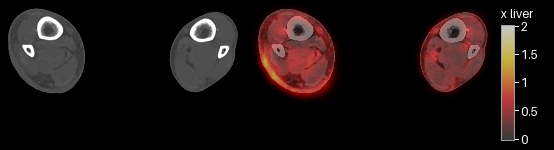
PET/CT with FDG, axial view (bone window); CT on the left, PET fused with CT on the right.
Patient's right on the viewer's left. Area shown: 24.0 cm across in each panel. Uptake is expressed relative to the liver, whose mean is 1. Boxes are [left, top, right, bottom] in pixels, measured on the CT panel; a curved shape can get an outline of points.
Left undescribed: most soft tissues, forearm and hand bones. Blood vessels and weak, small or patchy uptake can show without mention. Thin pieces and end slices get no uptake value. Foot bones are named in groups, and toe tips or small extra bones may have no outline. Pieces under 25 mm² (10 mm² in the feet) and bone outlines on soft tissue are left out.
The slice passes through the lower legs.
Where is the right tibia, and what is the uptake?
At [36, 16, 62, 39]; mean uptake 0.1 times the liver's.
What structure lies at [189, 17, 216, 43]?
Left tibia, mean uptake 0.1 times the liver's.
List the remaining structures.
Right fibula: [22, 44, 33, 56]
Left fibula: [219, 44, 230, 58]